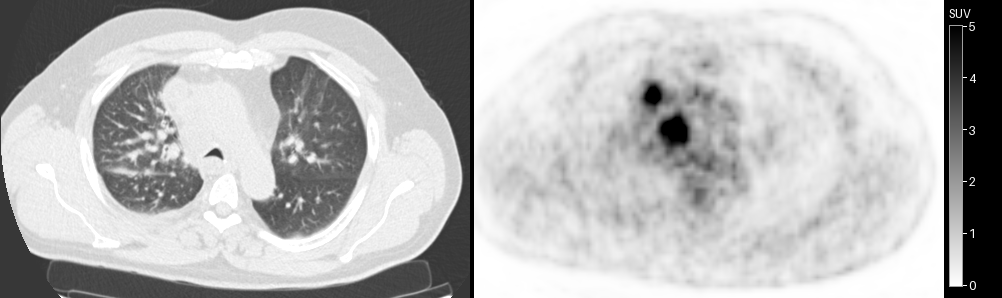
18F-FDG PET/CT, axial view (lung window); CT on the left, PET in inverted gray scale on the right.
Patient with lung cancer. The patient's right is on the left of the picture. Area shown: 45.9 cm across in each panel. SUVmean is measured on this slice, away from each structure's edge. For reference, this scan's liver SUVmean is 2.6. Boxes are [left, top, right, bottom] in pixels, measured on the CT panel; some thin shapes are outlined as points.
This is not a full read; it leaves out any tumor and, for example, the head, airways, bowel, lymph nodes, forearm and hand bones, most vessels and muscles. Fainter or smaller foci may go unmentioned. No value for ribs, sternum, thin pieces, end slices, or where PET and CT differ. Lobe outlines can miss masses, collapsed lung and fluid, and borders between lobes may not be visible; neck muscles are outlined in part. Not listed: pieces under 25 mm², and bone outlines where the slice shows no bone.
Chest.
Anatomy and uptake:
- Left lower lobe: [252, 174, 357, 237]; SUVmean about 0.6, well below the liver
- Right lower lobe: [100, 172, 177, 216]; SUVmean about 1.0, well below the liver
- Left upper lobe: [271, 57, 367, 179]; SUVmean about 0.6, well below the liver
- Right upper lobe: [92, 65, 202, 208]; SUVmean about 0.8, well below the liver
- Aorta: [208, 85, 274, 199]; SUVmean about 1.8, below the liver
- Left deep back muscles: [226, 226, 260, 256]; SUVmean about 0.8
- Right deep back muscles: [180, 222, 216, 248]; SUVmean about 0.8
- Left scapula: outline 405,181 410,181 413,185 391,200 382,223 355,246 348,260 343,260 341,258 353,245 378,224 384,215 390,195
- Right scapula: outline 39,164 48,164 52,168 61,199 79,212 99,235 117,241 117,245 93,244 95,236 92,230 78,214 59,201 53,182 37,171; SUVmean about 1.1
- Sternum: [217, 50, 253, 68]
- Vertebra: [209, 175, 237, 207] and [204, 212, 240, 231]; SUVmean about 2.4
- Right ribs: outline 123,68 126,68 114,81 114,84 97,102 92,104 92,97 97,89 107,78 and outline 83,141 90,152 97,187 103,202 95,193 84,170 81,154
- Left ribs: outline 317,57 347,77 359,92 359,96 349,91 325,68 321,67 317,62 and [368, 117, 377, 160] and outline 361,191 364,194 347,224 322,244 305,250 289,250 259,234 261,230 281,240 294,242 314,237 330,228
Focal uptake in the chest, right of the midline, at [169, 83, 188, 107]: peak over SUV 5, where the scale ends. There is a focus of increased uptake in the chest, right of the midline, next to the aorta (peak over SUV 5, where the scale ends), at [184, 113, 214, 148].